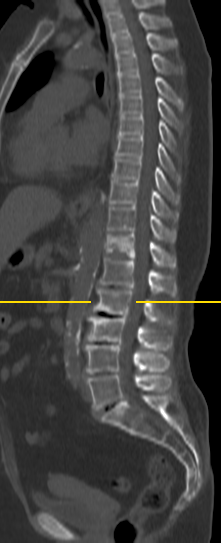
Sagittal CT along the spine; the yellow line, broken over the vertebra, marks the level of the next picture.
The line crosses the L2 vertebral body.
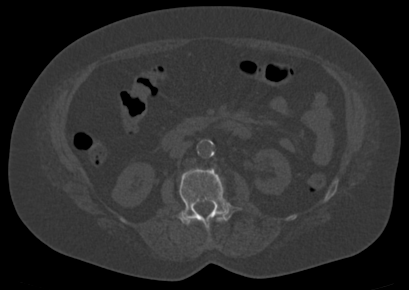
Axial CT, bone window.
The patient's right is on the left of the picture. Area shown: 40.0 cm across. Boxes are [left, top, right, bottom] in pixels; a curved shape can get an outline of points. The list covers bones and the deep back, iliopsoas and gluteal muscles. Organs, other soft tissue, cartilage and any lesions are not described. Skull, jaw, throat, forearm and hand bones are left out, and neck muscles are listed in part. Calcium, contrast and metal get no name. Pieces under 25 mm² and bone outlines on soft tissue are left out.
L2 vertebra: [179, 169, 240, 230]. Left 11th rib: [325, 178, 338, 198]. Left 12th rib: [287, 215, 297, 218]. Left deep back muscles at [214, 213, 273, 255]. The right deep back muscles are at [144, 223, 204, 257]. The left psoas is at [234, 175, 247, 201]. Right psoas at [161, 178, 176, 209].